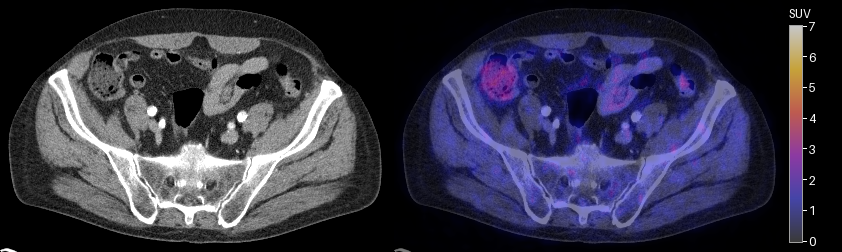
FDG PET/CT, transverse slice; left: CT; right: fused PET/CT.
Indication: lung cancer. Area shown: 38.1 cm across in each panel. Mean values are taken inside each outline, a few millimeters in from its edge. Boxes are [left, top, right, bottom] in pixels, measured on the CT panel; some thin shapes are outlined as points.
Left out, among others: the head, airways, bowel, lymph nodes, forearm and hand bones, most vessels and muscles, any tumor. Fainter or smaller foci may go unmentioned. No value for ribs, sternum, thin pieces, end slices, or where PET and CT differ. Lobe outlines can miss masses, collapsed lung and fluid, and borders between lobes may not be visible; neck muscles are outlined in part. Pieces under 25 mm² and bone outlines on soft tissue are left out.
Pelvic level.
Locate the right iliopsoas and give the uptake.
At [75, 91, 146, 147]; SUVmean about 0.8.
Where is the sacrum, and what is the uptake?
At [135, 145, 248, 224]; SUVmean about 1.1.
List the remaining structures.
Left iliac artery: [238, 111, 246, 121]
Right gluteus medius: outline 41,106 45,106 57,129 67,139 85,146 106,163 119,180 119,192 103,189 74,167 55,164 44,158 36,141 35,127 36,113; SUVmean about 1.1
Left gluteus maximus: [243, 183, 340, 229]; SUVmean about 0.8
Right gluteus minimus: outline 50,91 59,99 66,119 82,137 83,142 70,138 61,129 53,110
Left gluteus minimus: outline 334,102 339,103 339,112 325,144 299,158 287,159 314,139 324,113; SUVmean about 1.0
Right iliac vein: [147, 119, 159, 132]
Left iliopsoas: [244, 86, 319, 153]; SUVmean about 1.0
Left gluteus medius: outline 343,113 351,116 354,125 353,155 348,167 336,175 303,179 274,195 258,198 264,185 284,166 328,146 334,139; SUVmean about 1.1
Right deep back muscles: [160, 208, 183, 226]; SUVmean about 0.8
Right gluteus maximus: [52, 176, 132, 224]; SUVmean about 0.7
Right iliac artery: [147, 106, 156, 115]
Left iliac vein: [224, 130, 239, 142]
Right ilium: outline 64,68 83,122 100,139 134,156 132,162 137,178 156,202 152,222 141,221 130,209 129,196 107,154 70,124 63,100 49,81 50,76; SUVmean about 1.1
Left deep back muscles: [197, 213, 214, 229]
Left ilium: outline 323,80 336,83 340,95 329,103 311,141 280,159 239,221 234,226 224,227 218,222 218,214 223,203 246,178 249,162 255,156 279,150 295,138 320,96; SUVmean about 1.1